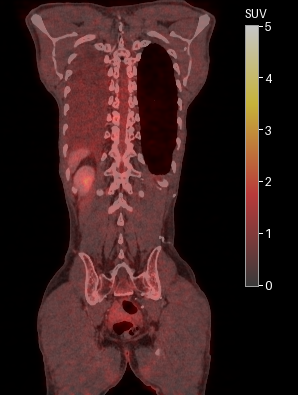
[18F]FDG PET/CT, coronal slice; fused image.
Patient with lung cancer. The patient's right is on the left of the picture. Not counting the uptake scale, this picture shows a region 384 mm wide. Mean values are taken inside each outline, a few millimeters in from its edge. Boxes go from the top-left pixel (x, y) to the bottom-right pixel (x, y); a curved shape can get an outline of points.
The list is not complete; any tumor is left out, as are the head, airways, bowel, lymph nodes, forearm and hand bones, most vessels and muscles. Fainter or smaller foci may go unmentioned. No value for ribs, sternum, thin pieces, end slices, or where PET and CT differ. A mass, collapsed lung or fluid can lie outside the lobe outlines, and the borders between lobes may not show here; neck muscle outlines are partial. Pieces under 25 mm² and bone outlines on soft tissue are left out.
The plane lies in the back part of the trunk.
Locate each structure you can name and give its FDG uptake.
| Structure | Location | Uptake |
|---|---|---|
| right kidney | (73, 165) to (93, 194) | - |
| liver | (68, 149) to (87, 169) | - |
| left lower lobe | (137, 78) to (176, 173) | SUVmean 0.4 |
| right lower lobe | (71, 51) to (105, 111) | SUVmean 0.9 |
| right middle lobe | (70, 107) to (103, 145) | SUVmean 1.0 |
| left upper lobe | (137, 44) to (176, 100) | SUVmean 0.3 |
| left deep back muscles | (125, 191) to (160, 265) and (124, 19) to (138, 46) and (138, 187) to (140, 190) | SUVmean 0.6 |
| right deep back muscles | (82, 198) to (117, 266) and (101, 21) to (118, 45) | SUVmean 0.5 |
| left gluteus maximus | (137, 279) to (207, 385) | SUVmean 0.6 |
| right gluteus maximus | (42, 284) to (118, 394) | SUVmean 0.6 |
| left gluteus medius | (158, 251) to (175, 289) | SUVmean 0.7 |
| right gluteus medius | (69, 256) to (84, 291) | SUVmean 0.6 |
| left ilium | (146, 246) to (159, 300) | SUVmean 1.1 |
| left ischium | (155, 348) to (159, 354) | - |
| right ilium | (79, 252) to (98, 304) | SUVmean 1.0 |
| sacrum | (97, 262) to (149, 300) | SUVmean 0.9 |
| left scapula | outline (203, 14) (208, 16) (208, 20) (188, 45) (190, 67) (185, 83) (183, 83) (189, 64) (188, 54) (184, 48) (185, 41) (171, 35) (171, 33) (173, 32) (178, 36) (189, 39) (194, 35) (199, 17) | SUVmean 0.5 |
| right scapula | outline (34, 14) (40, 17) (45, 29) (52, 37) (75, 34) (58, 38) (54, 43) (54, 60) (56, 70) (61, 73) (60, 78) (55, 70) (52, 58) (52, 41) (32, 21) (32, 15) | SUVmean 0.5 |
| vertebrae (parts of 15 levels) | (119, 22) to (121, 30) and (119, 37) to (122, 45) and (132, 40) to (138, 49) and (104, 43) to (110, 51) and (113, 47) to (129, 56) and (109, 57) to (119, 66) and (124, 57) to (135, 64) and (113, 67) to (117, 77) and (127, 67) to (131, 76) and (127, 82) to (131, 91) and (115, 84) to (118, 92) and (113, 97) to (118, 107) and (129, 97) to (133, 107) and (113, 111) to (118, 124) and (127, 111) to (134, 126) and (111, 127) to (118, 145) and (125, 129) to (133, 143) and (109, 144) to (120, 166) and (122, 144) to (135, 165) and (104, 163) to (140, 188) and (108, 183) to (112, 193) and (127, 184) to (131, 193) and (97, 189) to (102, 194) and (139, 191) to (142, 195) and (113, 193) to (128, 209) and (108, 206) to (110, 212) and (127, 206) to (131, 210) and (117, 213) to (123, 224) and (118, 234) to (122, 242) and (118, 249) to (123, 257) | SUVmean 1.2 |
| right ribs | (74, 34) to (93, 46) and (94, 42) to (103, 50) and (68, 54) to (75, 63) and (104, 55) to (109, 62) and (107, 67) to (112, 76) and (66, 69) to (70, 77) and (109, 81) to (114, 91) and (65, 86) to (68, 96) and (108, 95) to (113, 104) and (64, 104) to (67, 115) and (107, 114) to (110, 121) and (63, 124) to (67, 134) and (104, 131) to (109, 138) and (63, 144) to (65, 156) and (101, 153) to (106, 160) and (66, 169) to (68, 178) and (72, 187) to (76, 192) | - |
| left ribs | (147, 31) to (167, 41) and (139, 39) to (149, 46) and (167, 49) to (175, 57) and (134, 52) to (140, 61) and (174, 63) to (178, 73) and (132, 65) to (136, 76) and (176, 80) to (180, 90) and (132, 80) to (135, 91) and (133, 96) to (137, 105) and (177, 99) to (181, 109) and (134, 114) to (138, 120) and (177, 117) to (180, 128) and (135, 131) to (140, 138) and (176, 138) to (179, 148) and (137, 153) to (143, 163) and (172, 161) to (174, 170) and (158, 179) to (167, 186) | - |